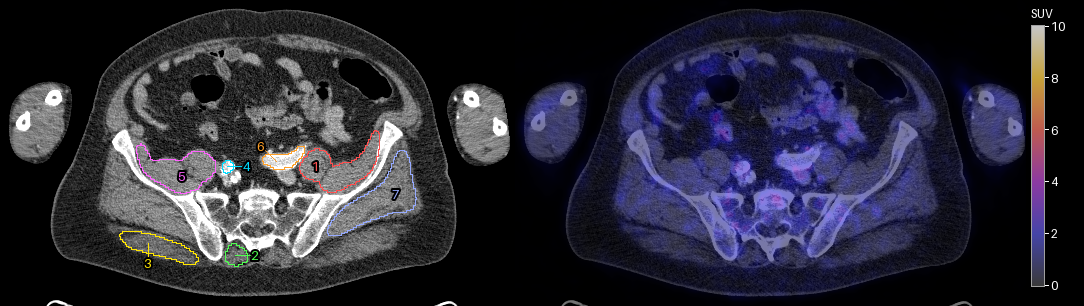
[18F]FDG PET/CT, axial view; left: CT; right: fused PET/CT.
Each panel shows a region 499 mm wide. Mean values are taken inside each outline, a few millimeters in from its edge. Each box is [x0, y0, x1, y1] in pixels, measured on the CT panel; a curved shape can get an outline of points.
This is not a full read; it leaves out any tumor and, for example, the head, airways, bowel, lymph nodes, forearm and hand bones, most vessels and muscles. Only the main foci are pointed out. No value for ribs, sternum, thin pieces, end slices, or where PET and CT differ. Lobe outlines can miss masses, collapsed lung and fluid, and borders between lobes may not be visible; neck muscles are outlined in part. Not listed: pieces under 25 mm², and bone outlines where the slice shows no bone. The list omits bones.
Pelvic level.
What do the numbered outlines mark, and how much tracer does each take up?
1: left iliopsoas, SUVmean 1.0
2: right deep back muscles, SUVmean 0.8
3: right gluteus maximus, SUVmean 0.6
4: right iliac artery
5: right iliopsoas, SUVmean 1.1
6: left iliac artery, SUVmean 1.9
7: left gluteus medius, SUVmean 1.1
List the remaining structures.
Left iliac vein: [277, 170, 296, 184]
Right iliac vein: [219, 166, 229, 179]
Left deep back muscles: [263, 247, 289, 266]; SUVmean 0.6
Left gluteus maximus: [313, 225, 401, 264]; SUVmean 0.7
Right gluteus medius: [99, 160, 190, 236]; SUVmean 1.0